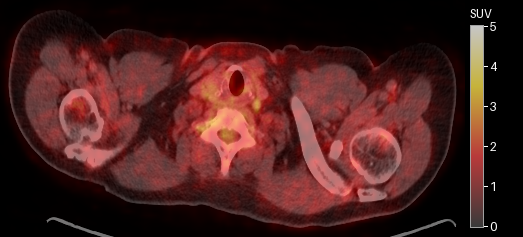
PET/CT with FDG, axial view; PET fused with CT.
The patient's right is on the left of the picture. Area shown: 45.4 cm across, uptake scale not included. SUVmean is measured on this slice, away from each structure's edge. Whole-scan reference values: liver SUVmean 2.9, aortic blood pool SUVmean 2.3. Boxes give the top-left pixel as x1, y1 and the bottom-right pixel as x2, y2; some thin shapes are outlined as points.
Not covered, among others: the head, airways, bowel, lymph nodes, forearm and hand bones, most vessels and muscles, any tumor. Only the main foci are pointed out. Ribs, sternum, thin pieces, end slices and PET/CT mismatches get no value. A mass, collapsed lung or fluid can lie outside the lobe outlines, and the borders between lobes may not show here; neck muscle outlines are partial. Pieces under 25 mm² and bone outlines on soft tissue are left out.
Level of the lower cervical spine.
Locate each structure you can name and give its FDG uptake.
On this slice:
- Right thyroid lobe: x1=209 y1=94 x2=216 y2=101
- Left deep back muscles (part): x1=234 y1=149 x2=259 y2=174; SUVmean 1.1
- Right deep back muscles (part): x1=188 y1=141 x2=216 y2=171; SUVmean 1.4
- Left clavicle: outline 293,97 303,105 328,166 349,187 346,194 328,189 310,169 291,106; SUVmean 1.0
- Right clavicle: x1=87 y1=148 x2=120 y2=165
- Left humerus: x1=349 y1=127 x2=400 y2=184; SUVmean 1.0
- Right humerus: x1=59 y1=88 x2=102 y2=141; SUVmean 1.1
- Left scapula: x1=358 y1=187 x2=384 y2=201 and x1=329 y1=141 x2=341 y2=159; SUVmean 1.0
- Right scapula: x1=65 y1=140 x2=92 y2=160; SUVmean 1.0
- Cervical vertebra: outline 225,109 236,110 244,116 247,131 254,141 253,145 236,150 228,164 227,174 221,172 221,156 215,144 201,137 203,132 192,126 192,123 210,121 218,110 and x1=251 y1=129 x2=264 y2=137; SUVmean 2.0